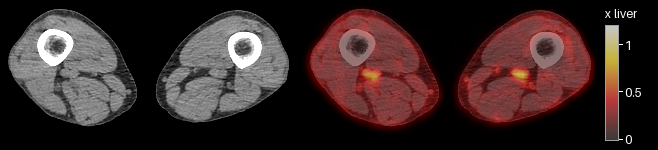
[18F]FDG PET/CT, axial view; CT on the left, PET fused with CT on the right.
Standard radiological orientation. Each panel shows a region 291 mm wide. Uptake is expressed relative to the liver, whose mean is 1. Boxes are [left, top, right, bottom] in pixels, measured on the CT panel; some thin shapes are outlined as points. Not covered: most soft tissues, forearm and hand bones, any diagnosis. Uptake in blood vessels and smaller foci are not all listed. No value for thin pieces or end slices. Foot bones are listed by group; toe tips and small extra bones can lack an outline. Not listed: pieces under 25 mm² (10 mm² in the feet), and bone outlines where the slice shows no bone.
The slice passes through the thighs.
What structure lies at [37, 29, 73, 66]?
Right femur, mean uptake 0.1 times the liver's.
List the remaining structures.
Left femur: [228, 32, 261, 68]; mean uptake 0.1 times the liver's